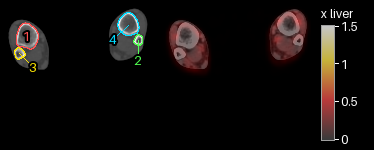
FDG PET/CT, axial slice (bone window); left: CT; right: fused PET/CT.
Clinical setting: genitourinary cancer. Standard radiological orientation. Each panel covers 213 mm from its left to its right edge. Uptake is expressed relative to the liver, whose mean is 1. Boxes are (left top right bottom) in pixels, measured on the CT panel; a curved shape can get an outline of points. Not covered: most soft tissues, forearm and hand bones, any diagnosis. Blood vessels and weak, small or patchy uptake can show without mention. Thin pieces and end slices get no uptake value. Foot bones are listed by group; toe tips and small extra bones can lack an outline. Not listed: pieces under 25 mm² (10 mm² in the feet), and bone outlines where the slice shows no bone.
The slice passes through the lower legs.
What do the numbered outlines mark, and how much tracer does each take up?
1: right tibia, mean uptake 0.1 times the liver's
2: left fibula
3: right fibula
4: left tibia, mean uptake 0.1 times the liver's